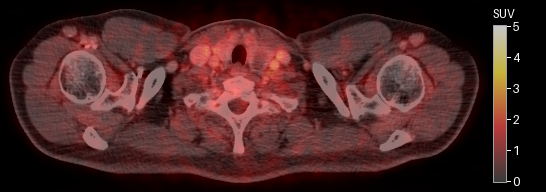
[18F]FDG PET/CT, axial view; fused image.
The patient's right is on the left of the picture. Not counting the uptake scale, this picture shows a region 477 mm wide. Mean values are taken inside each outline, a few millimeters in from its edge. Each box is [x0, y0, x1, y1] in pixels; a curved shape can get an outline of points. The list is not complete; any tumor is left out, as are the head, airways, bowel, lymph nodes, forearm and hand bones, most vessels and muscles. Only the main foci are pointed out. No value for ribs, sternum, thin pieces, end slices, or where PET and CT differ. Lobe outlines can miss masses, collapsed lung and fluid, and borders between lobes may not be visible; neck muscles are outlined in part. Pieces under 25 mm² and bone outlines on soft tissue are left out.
Lower neck and top of the chest.
Structures:
Left thyroid lobe: [245, 37, 260, 70] and [260, 49, 273, 66]
Right thyroid lobe: [213, 37, 244, 62]; SUVmean 1.6
Left deep back muscles: [246, 116, 278, 149]; SUVmean 0.7
Right deep back muscles: [200, 116, 230, 146]; SUVmean 1.0
Left clavicle: outline 312,62 320,64 330,74 338,96 348,109 348,115 339,110 320,85 311,68; SUVmean 0.4
Right clavicle: [137, 66, 165, 106]; SUVmean 0.3
Left humerus: [377, 55, 424, 111]; SUVmean 0.4
Right humerus: [59, 51, 105, 105]; SUVmean 0.5
Left scapula: [347, 86, 394, 119] and [381, 130, 409, 151]; SUVmean 0.6
Right scapula: [86, 75, 137, 112] and [84, 126, 106, 149]; SUVmean 0.8
Vertebrae (parts of two levels): [223, 76, 253, 92] and outline 225,92 233,96 225,103 234,115 246,111 251,102 243,98 251,93 255,93 257,99 279,107 278,112 257,112 248,119 241,132 241,152 234,151 236,133 224,115 213,109 196,108 199,99 218,99; SUVmean 1.2
Right rib: [184, 92, 210, 105]
Left rib: [267, 94, 296, 111]